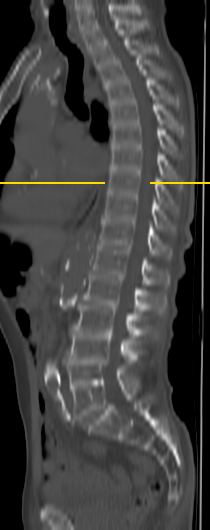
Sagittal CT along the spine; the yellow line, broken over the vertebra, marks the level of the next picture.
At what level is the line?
The slice is at T9.
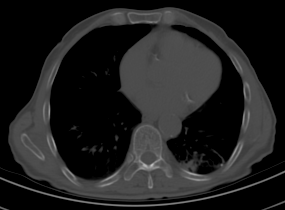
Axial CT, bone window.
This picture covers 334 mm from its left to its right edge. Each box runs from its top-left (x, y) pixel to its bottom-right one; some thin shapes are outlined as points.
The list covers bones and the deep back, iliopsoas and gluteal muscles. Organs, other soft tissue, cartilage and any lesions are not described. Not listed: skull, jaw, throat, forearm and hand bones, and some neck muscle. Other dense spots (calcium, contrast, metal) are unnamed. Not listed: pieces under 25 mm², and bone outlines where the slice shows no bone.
The part of T8 is at (148, 175) to (152, 187). T9 vertebra at (124, 125) to (171, 179). The left 5th rib is at (230, 56) to (242, 73). The left 6th rib is at (243, 83) to (250, 100). The left 7th rib is at (242, 111) to (249, 130). The left 8th rib is at (225, 142) to (242, 169). The left 9th rib is at (180, 169) to (207, 180). Right 5th rib: (47, 65) to (57, 86). The right 6th rib is at (43, 103) to (49, 122). Right 7th rib: (47, 135) to (56, 155). Right 8th rib: (62, 168) to (78, 184). Right 9th rib at (99, 170) to (120, 186) and (126, 154) to (132, 164). The sternum is at (127, 13) to (161, 23). Right scapula at outline (23, 134) (25, 134) (37, 147) (44, 158) (43, 160) (25, 146) (21, 139). The left deep back muscles are at (154, 172) to (186, 188). Right deep back muscles at (118, 173) to (146, 188).